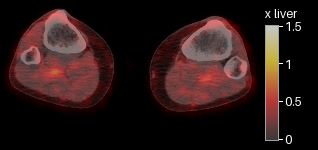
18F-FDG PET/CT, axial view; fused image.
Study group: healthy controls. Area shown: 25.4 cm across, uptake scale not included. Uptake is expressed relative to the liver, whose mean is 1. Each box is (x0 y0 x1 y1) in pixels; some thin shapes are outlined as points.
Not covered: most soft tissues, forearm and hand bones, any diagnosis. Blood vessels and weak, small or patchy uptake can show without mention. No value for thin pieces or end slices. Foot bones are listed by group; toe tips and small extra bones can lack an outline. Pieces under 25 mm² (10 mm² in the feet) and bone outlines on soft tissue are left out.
Lower legs.
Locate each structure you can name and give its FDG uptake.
| Structure | Location | Uptake |
|---|---|---|
| left fibula | (224 56 246 79) | mean uptake 0.2 times the liver's |
| right fibula | (21 47 40 64) | mean uptake 0.2 times the liver's |
| left tibia | (181 19 232 61) | mean uptake 0.1 times the liver's |
| right tibia | (43 10 85 53) | mean uptake 0.1 times the liver's |